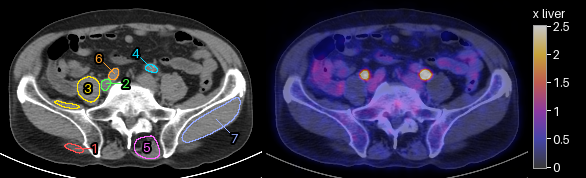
PET/CT with FDG, axial view; left: CT; right: fused PET/CT.
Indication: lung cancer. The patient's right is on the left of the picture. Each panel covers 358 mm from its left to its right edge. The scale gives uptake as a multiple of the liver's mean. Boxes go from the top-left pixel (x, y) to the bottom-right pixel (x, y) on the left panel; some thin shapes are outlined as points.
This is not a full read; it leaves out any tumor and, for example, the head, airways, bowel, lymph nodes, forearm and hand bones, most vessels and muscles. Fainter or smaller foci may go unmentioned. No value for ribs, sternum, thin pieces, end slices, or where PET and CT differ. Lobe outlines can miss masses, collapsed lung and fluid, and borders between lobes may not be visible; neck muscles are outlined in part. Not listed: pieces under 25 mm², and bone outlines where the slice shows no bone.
Pelvis.
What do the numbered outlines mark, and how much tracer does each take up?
1: right gluteus maximus
2: right iliac vein
3: right psoas and iliacus, mean uptake 0.3 times the liver's
4: left iliac artery
5: left deep back muscles, mean uptake 0.4 times the liver's
6: right iliac artery
7: left gluteus medius, mean uptake 0.2 times the liver's
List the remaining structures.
Left iliac vein: (136, 74) to (156, 89); mean uptake 0.7 times the liver's
Right deep back muscles: (102, 133) to (124, 158); mean uptake 0.4 times the liver's
Left gluteus maximus: (185, 146) to (195, 149)
Right gluteus medius: (23, 103) to (80, 139); mean uptake 0.3 times the liver's
Left psoas: (159, 74) to (184, 100); mean uptake 0.2 times the liver's
Left iliacus: outline (218, 88) (220, 88) (218, 92) (204, 103) (191, 107) (180, 106) (198, 94) (207, 95); mean uptake 0.3 times the liver's
Left ilium: outline (230, 70) (237, 70) (244, 81) (245, 88) (242, 95) (237, 94) (192, 117) (178, 134) (172, 153) (165, 157) (160, 140) (165, 125) (179, 109) (195, 108) (214, 98) (223, 88); mean uptake 0.5 times the liver's
Right ilium: outline (24, 76) (32, 77) (39, 94) (51, 104) (67, 110) (83, 110) (101, 134) (99, 156) (93, 155) (84, 145) (83, 134) (69, 119) (30, 101) (19, 100) (18, 86); mean uptake 0.6 times the liver's
Sacrum: (86, 84) to (175, 142); mean uptake 0.7 times the liver's
There is increased uptake outside the named organs at (154, 70) to (165, 79) and (94, 70) to (102, 78) (highest among them: peak above 2.5 times the liver's mean, the top of the scale).